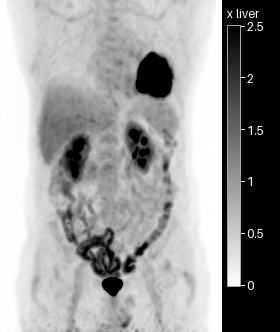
FDG PET maximum intensity projection (MIP), seen from the front, shoulders to thighs, in inverted gray scale.
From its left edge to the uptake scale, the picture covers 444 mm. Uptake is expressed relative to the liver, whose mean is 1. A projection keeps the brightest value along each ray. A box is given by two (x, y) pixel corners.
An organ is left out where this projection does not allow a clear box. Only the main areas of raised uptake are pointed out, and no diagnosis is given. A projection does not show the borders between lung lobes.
[{"structure": "liver", "location": "(39, 85)-(126, 180)", "uptake": "projected value about 1.2 x the liver's mean"}, {"structure": "spleen", "location": "(129, 99)-(178, 145)", "uptake": "projected value about 1.0 x the liver's mean"}, {"structure": "left kidney", "location": "(121, 119)-(155, 177)", "uptake": "peak over 2.5 x liver, where the scale ends"}, {"structure": "right kidney", "location": "(59, 131)-(91, 190)", "uptake": "peak over 2.5 x liver, where the scale ends"}, {"structure": "urinary bladder", "location": "(93, 259)-(123, 297)", "uptake": "peak over 2.5 x liver, where the scale ends"}]
An area of increased uptake lies in the chest, left of the midline, covering (134, 51)-(174, 97); peak over 2.5 x liver, where the scale ends.
Further increased uptake at (105, 229)-(113, 257), (134, 241)-(147, 255), (122, 256)-(134, 269) and (101, 252)-(107, 271) (highest among them: peak over 2.5 x liver, where the scale ends) lies outside the named organs, though on this projection it may overlap them. There is also increased uptake at (77, 236)-(105, 261) and (113, 256)-(119, 263) on this projection (highest among them: peak over 2.5 x liver, where the scale ends).